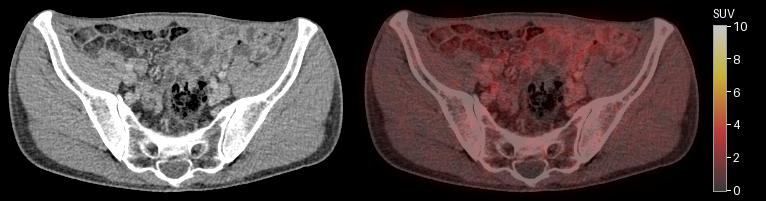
[18F]FDG PET/CT, axial slice; left: CT; right: fused PET/CT.
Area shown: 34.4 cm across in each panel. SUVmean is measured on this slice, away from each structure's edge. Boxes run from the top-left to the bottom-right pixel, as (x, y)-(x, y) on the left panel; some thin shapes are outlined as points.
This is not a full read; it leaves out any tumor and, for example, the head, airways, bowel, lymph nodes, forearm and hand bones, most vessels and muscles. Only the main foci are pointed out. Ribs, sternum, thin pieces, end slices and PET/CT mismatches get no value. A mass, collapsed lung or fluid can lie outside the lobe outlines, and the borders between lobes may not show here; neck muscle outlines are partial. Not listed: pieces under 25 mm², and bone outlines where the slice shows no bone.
The slice passes through the pelvis.
On this slice:
Left iliac artery: (219, 71)-(226, 78)
Right iliac artery: (125, 62)-(132, 70)
Left iliac vein: (214, 83)-(229, 99)
Right iliac vein: (122, 71)-(135, 84)
Left gluteus maximus: outline (310, 129) (318, 129) (320, 141) (303, 155) (256, 168) (236, 178) (225, 178) (228, 169) (254, 152) (283, 145); SUVmean 0.8
Right gluteus maximus: outline (33, 122) (43, 123) (65, 139) (118, 160) (129, 172) (129, 178) (111, 178) (56, 158) (37, 141) (31, 128); SUVmean 0.8
Left gluteus medius: outline (319, 49) (326, 52) (330, 63) (329, 96) (320, 116) (272, 141) (254, 145) (256, 135) (304, 87); SUVmean 1.0
Right gluteus medius: (17, 49)-(96, 139); SUVmean 0.9
Left gluteus minimus: outline (310, 45) (313, 45) (315, 54) (309, 78) (286, 105) (274, 108) (296, 78); SUVmean 1.0
Right gluteus minimus: outline (36, 37) (43, 42) (50, 67) (75, 95) (78, 105) (64, 98) (37, 67) (34, 61); SUVmean 0.8
Left iliopsoas: (227, 35)-(296, 95); SUVmean 1.0
Right iliopsoas: (61, 37)-(122, 89); SUVmean 1.0
Left ilium: outline (299, 19) (309, 20) (317, 30) (304, 48) (295, 78) (270, 106) (243, 150) (235, 158) (225, 161) (222, 143) (233, 114) (231, 106) (237, 100) (266, 91) (281, 76) (298, 41); SUVmean 1.2
Right ilium: outline (47, 11) (67, 65) (88, 85) (115, 97) (116, 113) (126, 135) (121, 156) (114, 155) (107, 147) (79, 95) (57, 74) (44, 35) (34, 25) (37, 15); SUVmean 1.1
Sacrum: (119, 102)-(232, 185); SUVmean 1.0